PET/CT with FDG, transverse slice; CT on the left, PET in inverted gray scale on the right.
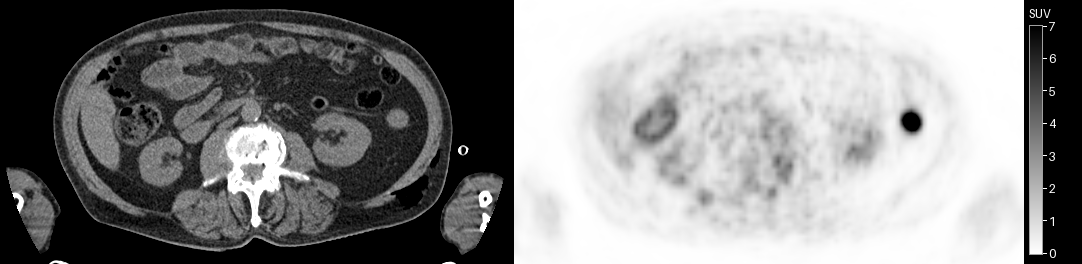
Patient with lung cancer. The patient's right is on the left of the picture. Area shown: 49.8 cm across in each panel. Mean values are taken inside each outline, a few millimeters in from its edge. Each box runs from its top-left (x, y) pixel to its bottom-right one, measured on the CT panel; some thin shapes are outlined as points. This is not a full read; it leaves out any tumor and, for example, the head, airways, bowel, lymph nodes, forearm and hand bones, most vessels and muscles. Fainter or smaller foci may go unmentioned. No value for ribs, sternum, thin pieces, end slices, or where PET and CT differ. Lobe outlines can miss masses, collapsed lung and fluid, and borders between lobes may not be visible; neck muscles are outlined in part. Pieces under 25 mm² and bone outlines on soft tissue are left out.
Abdomen.
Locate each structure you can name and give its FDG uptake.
[{"structure": "left kidney", "location": "(312, 113) to (371, 164)", "uptake": "SUVmean 2.2"}, {"structure": "right kidney", "location": "(138, 136) to (182, 184)", "uptake": "SUVmean 2.1"}, {"structure": "liver", "location": "(81, 84) to (119, 169)", "uptake": "SUVmean 1.6"}, {"structure": "aorta", "location": "(241, 101) to (260, 121)", "uptake": "SUVmean 2.1"}, {"structure": "inferior vena cava", "location": "(224, 119) to (231, 124)"}, {"structure": "left deep back muscles", "location": "(263, 184) to (327, 232)", "uptake": "SUVmean 0.9"}, {"structure": "right deep back muscles", "location": "(183, 190) to (248, 235)", "uptake": "SUVmean 1.1"}, {"structure": "left psoas", "location": "(284, 133) to (313, 171)", "uptake": "SUVmean 0.9"}, {"structure": "right psoas", "location": "(201, 132) to (223, 175)", "uptake": "SUVmean 1.4"}, {"structure": "vertebrae (parts of two levels)", "location": "(226, 124) to (308, 191) and outline (263, 178) (270, 181) (273, 191) (263, 189) (260, 192) (256, 212) (259, 221) (254, 226) (251, 199) (240, 189) (232, 190) (238, 179) (254, 185)", "uptake": "SUVmean 2.6"}]
There is increased uptake outside the named organs at (387, 110) to (407, 132) (peak above SUV 7, the top of the scale). Uptake is also increased at (137, 109) to (160, 140) and (122, 124) to (125, 133) (brightest of these: peak SUV 4.5 in this picture).